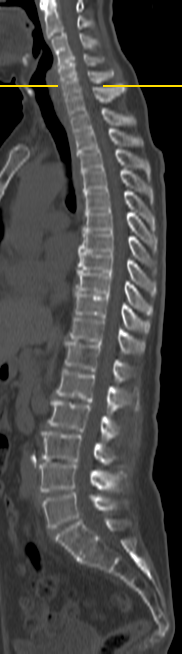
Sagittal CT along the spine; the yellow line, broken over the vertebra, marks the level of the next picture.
The slice is at C6.
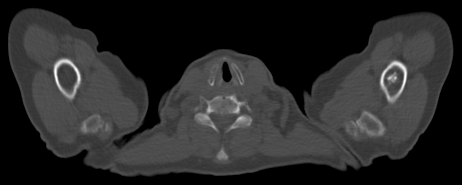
Axial CT, bone window.
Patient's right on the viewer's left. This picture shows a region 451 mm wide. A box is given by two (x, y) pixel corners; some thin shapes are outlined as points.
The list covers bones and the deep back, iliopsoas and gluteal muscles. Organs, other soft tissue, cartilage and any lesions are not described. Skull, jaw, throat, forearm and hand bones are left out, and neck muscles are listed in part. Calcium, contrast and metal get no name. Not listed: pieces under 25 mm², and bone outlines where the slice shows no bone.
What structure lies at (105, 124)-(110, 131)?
Right clavicle.
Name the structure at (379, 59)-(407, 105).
Left humerus.
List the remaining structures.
Right paraspinal muscles (part): (189, 127)-(214, 151)
Left clavicle: (344, 122)-(357, 135)
C6: outline (232, 95) (237, 101) (245, 101) (251, 111) (242, 104) (238, 114) (209, 112) (207, 115) (218, 131) (195, 120) (197, 113) (204, 115) (208, 108) (205, 101) (200, 101) (200, 96) (210, 101) (215, 96) (224, 98) and (226, 122)-(250, 131) and (194, 105)-(201, 111)
Part of C7: (235, 115)-(251, 121) and (217, 150)-(227, 158)
Left scapula: (356, 112)-(384, 136)
Left paraspinal muscles (part): (229, 130)-(258, 154)
Right scapula: (80, 115)-(104, 132)
Right humerus: (53, 57)-(81, 101)